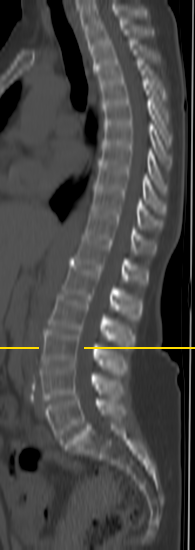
Sagittal CT along the spine; the yellow line, broken over the vertebra, marks the level of the next picture.
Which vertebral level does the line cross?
The line runs through the body of L3.
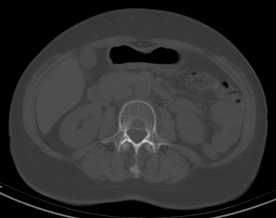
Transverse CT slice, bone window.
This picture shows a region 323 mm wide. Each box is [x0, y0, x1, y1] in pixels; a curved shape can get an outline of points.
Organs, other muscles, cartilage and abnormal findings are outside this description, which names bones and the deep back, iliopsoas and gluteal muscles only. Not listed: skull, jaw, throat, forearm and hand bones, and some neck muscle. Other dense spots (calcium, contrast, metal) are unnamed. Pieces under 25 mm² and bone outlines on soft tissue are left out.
[{"structure": "part of L2", "location": "[131, 166, 138, 176] and [123, 144, 127, 149]"}, {"structure": "L3 vertebra", "location": "[102, 100, 171, 154]"}, {"structure": "left deep back muscles", "location": "[142, 150, 185, 182]"}, {"structure": "right deep back muscles", "location": "[82, 148, 129, 180]"}, {"structure": "left psoas", "location": "[160, 111, 174, 139]"}, {"structure": "right psoas", "location": "[101, 109, 114, 134]"}]